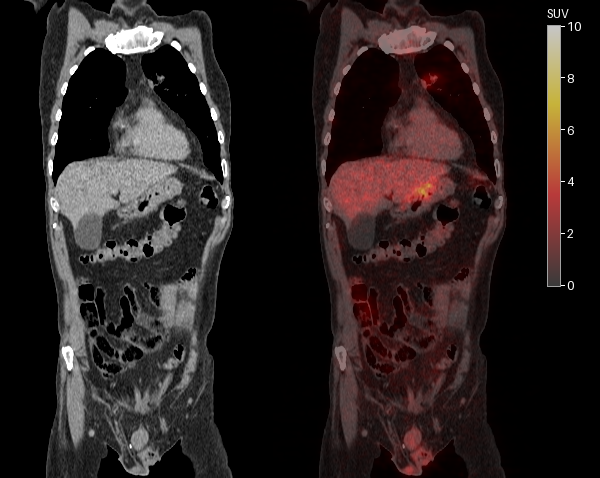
18F-FDG PET/CT, coronal view; CT on the left, PET fused with CT on the right.
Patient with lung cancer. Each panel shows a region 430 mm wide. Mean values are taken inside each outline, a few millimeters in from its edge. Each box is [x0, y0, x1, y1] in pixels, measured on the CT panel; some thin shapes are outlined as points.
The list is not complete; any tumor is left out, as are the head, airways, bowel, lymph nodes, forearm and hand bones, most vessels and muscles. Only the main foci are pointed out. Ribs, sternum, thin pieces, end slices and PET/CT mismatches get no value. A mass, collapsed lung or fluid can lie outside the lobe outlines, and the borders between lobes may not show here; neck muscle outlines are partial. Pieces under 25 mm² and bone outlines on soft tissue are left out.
The plane lies in the front part of the trunk.
The gallbladder is at [75, 214, 100, 246], mean SUV 0.4, well below the liver. Liver, [56, 159, 176, 228], mean SUV 2.2. The lower lobe of the left lung is at [216, 174, 221, 181]. Lower lobe of the right lung: [53, 169, 60, 183]. The middle lobe of the right lung is at [54, 105, 113, 168], mean SUV 0.3, well below the liver. Upper lobe of the left lung outline 163,47 170,47 178,52 187,70 196,81 215,129 215,138 218,142 220,175 218,173 215,175 205,164 202,144 194,131 186,125 182,116 177,111 172,110 155,91 155,86 160,81 160,77 157,74 153,74 151,78 147,78 144,74 141,63 144,56 154,54: mean SUV 0.6, well below the liver. The upper lobe of the right lung is at [63, 51, 126, 108], mean SUV 0.3, well below the liver. Stomach with its contents [118, 176, 181, 218]: mean SUV 1.9; within 1 cm of its outline or inside it: SUV up to 5.8 here. Heart muscle at [176, 129, 187, 147]. The right ventricle is at [123, 103, 186, 160], mean SUV 1.3, below the liver. The portal or splenic vein is at [112, 189, 117, 194]. The right iliopsoas muscle is at [79, 377, 83, 398]. The right iliac bone is at [62, 347, 72, 368], mean SUV 0.7. The sternum is at [114, 26, 152, 53]. Right ribs at [106, 39, 107, 46] and [85, 47, 94, 55] and [70, 66, 76, 74] and [61, 82, 67, 95] and [56, 111, 60, 121] and [51, 133, 56, 143] and [49, 159, 52, 173] and [51, 199, 58, 211]. The left ribs are at [157, 34, 161, 42] and [171, 41, 179, 50] and [188, 64, 194, 72] and [200, 84, 204, 95] and [210, 109, 215, 121] and [218, 131, 222, 141] and [221, 159, 226, 175] and [225, 197, 228, 207].